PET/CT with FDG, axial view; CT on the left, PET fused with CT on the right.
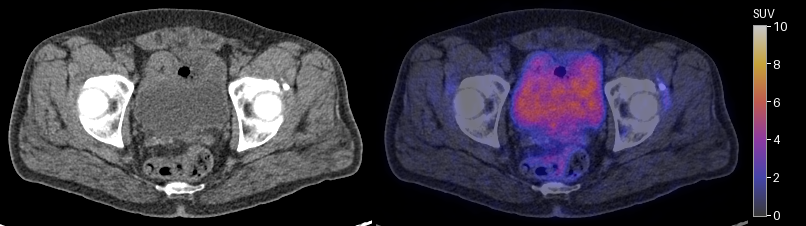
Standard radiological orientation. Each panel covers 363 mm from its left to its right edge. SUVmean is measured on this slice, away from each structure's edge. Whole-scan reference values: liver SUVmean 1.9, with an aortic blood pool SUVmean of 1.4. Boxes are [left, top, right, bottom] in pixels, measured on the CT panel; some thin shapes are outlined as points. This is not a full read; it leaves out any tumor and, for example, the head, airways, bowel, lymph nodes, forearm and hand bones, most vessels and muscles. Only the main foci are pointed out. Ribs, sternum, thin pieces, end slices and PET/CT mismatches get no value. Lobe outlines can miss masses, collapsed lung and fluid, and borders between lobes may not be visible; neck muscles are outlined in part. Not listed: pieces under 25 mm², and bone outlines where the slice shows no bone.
Pelvis.
The bladder is at [136, 67, 227, 116], SUV up to 6.3 here. The left external iliac or femoral artery is at [240, 56, 249, 64]. The right external iliac or femoral artery is at [115, 53, 125, 61]. Left external iliac or femoral vein: [230, 62, 239, 75]. Right external iliac or femoral vein at [124, 57, 134, 70]. The left gluteus maximus is at outline 334,134 339,137 346,154 346,160 340,166 295,176 233,200 209,200 209,191 232,174 267,157 310,150, mean SUV 0.4. Right gluteus maximus outline 29,125 50,147 88,154 101,164 145,185 151,193 148,200 127,200 30,166 23,153 24,133: mean SUV 0.4. Left gluteus medius, [297, 74, 334, 146], mean SUV 0.6. The right gluteus medius is at [29, 68, 62, 141], mean SUV 0.5. Left gluteus minimus outline 304,71 311,76 310,99 293,135 280,139 294,109: mean SUV 0.7. Right gluteus minimus, outline 58,84 85,133 70,129 61,116 53,101 53,91, mean SUV 0.8. The left iliopsoas muscle is at [243, 48, 291, 76], mean SUV 0.6. Right iliopsoas muscle [73, 44, 120, 73]: mean SUV 0.6. The left iliac bone and acetabulum are at [229, 77, 282, 150], mean SUV 0.7. The right iliac bone and acetabulum are at [80, 74, 133, 147], mean SUV 0.6. The coccyx or lowest sacrum is at [151, 181, 205, 193]. Left femur, [251, 92, 284, 120], mean SUV 0.6. The right femur is at [76, 89, 109, 117], mean SUV 0.3.
Increased uptake in or close to the bladder lies at [139, 61, 224, 129]; SUV up to 6.4 here.